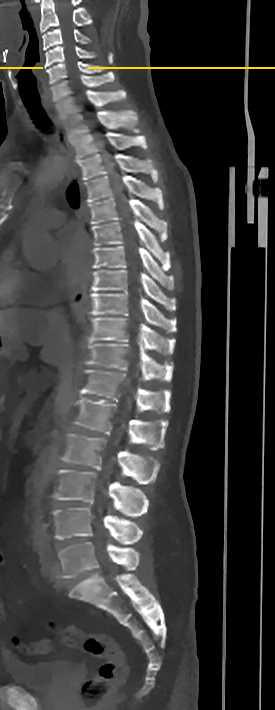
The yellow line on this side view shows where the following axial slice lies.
Level: C5.
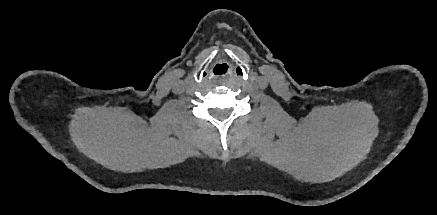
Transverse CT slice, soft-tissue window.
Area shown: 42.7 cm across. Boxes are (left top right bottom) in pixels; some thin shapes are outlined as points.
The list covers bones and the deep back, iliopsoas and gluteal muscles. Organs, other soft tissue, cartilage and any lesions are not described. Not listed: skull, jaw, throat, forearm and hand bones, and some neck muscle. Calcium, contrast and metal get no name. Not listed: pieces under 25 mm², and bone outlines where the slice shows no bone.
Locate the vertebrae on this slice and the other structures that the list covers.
| Structure | Location |
|---|---|
| C5 vertebra | outline 241,88 242,93 234,97 239,101 249,95 251,97 245,102 251,108 229,126 226,131 228,148 224,149 217,127 208,120 195,117 192,111 201,106 191,101 197,99 195,92 206,97 217,91 234,94 |
| left deep back muscles (part) | (233 127 255 151) |
| right deep back muscles (part) | (193 135 213 148) |